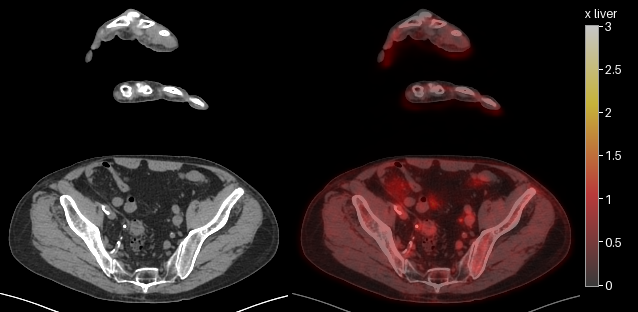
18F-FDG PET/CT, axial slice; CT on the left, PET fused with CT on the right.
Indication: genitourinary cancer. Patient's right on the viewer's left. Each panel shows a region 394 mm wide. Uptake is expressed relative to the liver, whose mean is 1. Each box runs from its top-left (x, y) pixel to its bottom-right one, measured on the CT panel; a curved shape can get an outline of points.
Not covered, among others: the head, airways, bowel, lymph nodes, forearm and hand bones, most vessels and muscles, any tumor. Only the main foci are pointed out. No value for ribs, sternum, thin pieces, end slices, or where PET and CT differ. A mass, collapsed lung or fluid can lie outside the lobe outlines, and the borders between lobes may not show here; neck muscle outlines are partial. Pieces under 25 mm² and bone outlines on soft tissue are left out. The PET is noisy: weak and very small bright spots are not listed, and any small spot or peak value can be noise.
Pelvis.
| Structure | Location | Uptake |
|---|---|---|
| left iliac artery | (173, 205) to (179, 212) | - |
| right iliac artery | (102, 204) to (109, 213) | - |
| left iliac vein | (173, 214) to (182, 225) | - |
| right iliac vein | (108, 210) to (115, 218) | - |
| left deep back muscles | (155, 284) to (168, 291) | - |
| right deep back muscles | (121, 283) to (140, 291) | - |
| left gluteus maximus | outline (231, 251) (237, 251) (239, 255) (227, 268) (193, 288) (177, 289) (178, 285) (200, 268) | mean uptake 0.3 times the liver's |
| right gluteus maximus | outline (38, 245) (61, 250) (105, 274) (118, 285) (118, 290) (107, 290) (55, 266) (41, 256) | mean uptake 0.3 times the liver's |
| left gluteus medius | outline (251, 204) (256, 205) (259, 213) (258, 223) (251, 236) (242, 243) (221, 249) (206, 260) (198, 262) (201, 251) (211, 241) (227, 233) (240, 220) (245, 208) | mean uptake 0.4 times the liver's |
| right gluteus medius | outline (39, 202) (46, 204) (54, 225) (75, 245) (91, 255) (93, 260) (87, 260) (67, 249) (42, 243) (36, 237) (32, 212) (33, 206) | mean uptake 0.5 times the liver's |
| left gluteus minimus | outline (241, 196) (246, 198) (248, 204) (237, 216) (233, 226) (228, 231) (210, 238) (228, 222) (231, 208) | mean uptake 0.3 times the liver's |
| right gluteus minimus | outline (49, 198) (58, 202) (65, 221) (82, 239) (84, 245) (78, 244) (68, 236) (56, 221) (48, 201) | mean uptake 0.4 times the liver's |
| left iliopsoas | (186, 185) to (233, 227) | mean uptake 0.5 times the liver's |
| right iliopsoas | outline (61, 183) (70, 184) (99, 206) (101, 216) (97, 224) (89, 220) (70, 195) (59, 189) | mean uptake 0.5 times the liver's |
| left ilium | outline (237, 188) (241, 188) (243, 193) (232, 204) (227, 220) (217, 231) (203, 239) (193, 267) (186, 277) (181, 279) (178, 274) (178, 259) (183, 247) (181, 242) (191, 230) (205, 225) (216, 215) (221, 205) | mean uptake 0.7 times the liver's |
| right ilium | outline (62, 195) (70, 196) (78, 211) (97, 227) (101, 244) (112, 261) (108, 272) (102, 270) (86, 242) (68, 224) (60, 201) | mean uptake 0.6 times the liver's |
| sacrum | outline (180, 244) (176, 262) (177, 274) (173, 281) (152, 284) (144, 292) (139, 284) (117, 281) (111, 272) (112, 262) (116, 260) (123, 271) (129, 275) (138, 269) (155, 268) (156, 274) (163, 279) (167, 274) (167, 261) | mean uptake 0.4 times the liver's |